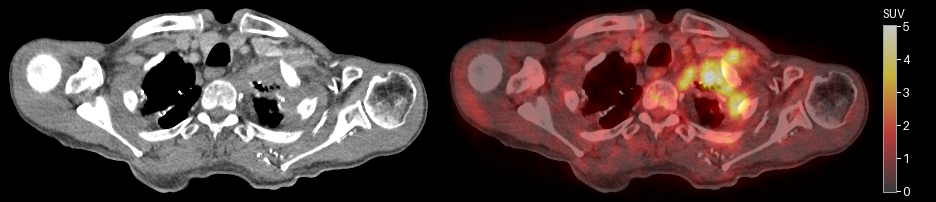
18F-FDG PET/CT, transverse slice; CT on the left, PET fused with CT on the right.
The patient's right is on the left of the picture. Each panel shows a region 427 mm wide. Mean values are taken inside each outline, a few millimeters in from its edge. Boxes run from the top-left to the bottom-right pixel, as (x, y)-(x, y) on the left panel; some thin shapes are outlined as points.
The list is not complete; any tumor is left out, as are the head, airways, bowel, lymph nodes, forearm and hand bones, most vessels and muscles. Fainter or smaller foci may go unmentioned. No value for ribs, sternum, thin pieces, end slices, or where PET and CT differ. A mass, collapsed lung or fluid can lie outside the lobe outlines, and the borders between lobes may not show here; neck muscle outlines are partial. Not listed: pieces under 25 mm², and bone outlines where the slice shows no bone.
The slice passes through the thoracic inlet.
On this slice:
- Left upper lobe: (255, 97)-(280, 125)
- Right upper lobe: (144, 54)-(198, 127); SUVmean 0.5
- Left thyroid lobe: (217, 33)-(244, 49)
- Right thyroid lobe: (200, 32)-(216, 55); SUVmean 1.1
- Left deep back muscles: (219, 133)-(249, 158); SUVmean 1.0
- Right deep back muscles: (181, 128)-(211, 158); SUVmean 1.2
- Left clavicle: (240, 14)-(286, 36); SUVmean 0.9
- Right clavicle: (134, 14)-(202, 36); SUVmean 1.2
- Left humerus: (363, 72)-(415, 128); SUVmean 0.4
- Right humerus: (26, 52)-(63, 94); SUVmean 0.4
- Left scapula: outline (358, 101) (370, 121) (370, 128) (356, 126) (338, 142) (282, 169) (283, 163) (323, 144) (334, 128) (338, 113) and (341, 66)-(361, 86); SUVmean 1.0
- Right scapula: outline (85, 56) (93, 58) (100, 67) (102, 82) (93, 94) (106, 97) (103, 102) (112, 129) (140, 155) (78, 113) (85, 97) (83, 94) (65, 93) (67, 79) (82, 67); SUVmean 0.9
- Vertebrae (parts of two levels): (202, 80)-(235, 108) and (198, 114)-(208, 118) and (198, 117)-(237, 138) and (182, 125)-(197, 138) and (235, 125)-(251, 141); SUVmean 1.9
- Right ribs: (144, 54)-(163, 70) and (124, 93)-(144, 110) and outline (189, 118) (191, 120) (181, 132) (169, 138) (148, 139) (139, 135) (172, 128)
- Left ribs: (282, 65)-(298, 85) and (298, 99)-(315, 118) and (246, 123)-(300, 141)
Increased uptake in the chest, left of the midline, next to a left rib covers (259, 49)-(305, 116) (peak above SUV 5, the top of the scale). There is a focus of increased uptake in the lower neck or upper chest, left of the midline (peak SUV 4.5 in this picture), at (238, 67)-(254, 89).